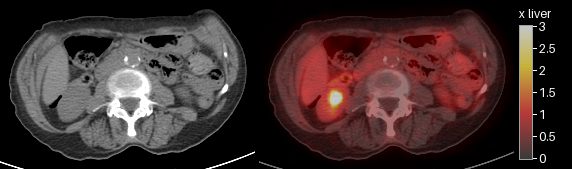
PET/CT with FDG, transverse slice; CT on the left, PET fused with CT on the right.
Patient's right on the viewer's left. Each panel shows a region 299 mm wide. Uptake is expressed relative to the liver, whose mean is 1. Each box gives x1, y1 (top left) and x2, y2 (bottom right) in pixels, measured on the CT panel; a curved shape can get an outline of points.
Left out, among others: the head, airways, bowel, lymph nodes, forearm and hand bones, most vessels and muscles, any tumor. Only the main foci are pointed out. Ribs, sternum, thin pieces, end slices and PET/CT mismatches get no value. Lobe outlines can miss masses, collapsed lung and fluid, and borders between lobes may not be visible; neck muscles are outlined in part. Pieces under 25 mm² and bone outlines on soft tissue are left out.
The slice passes through the abdomen.
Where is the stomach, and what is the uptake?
At x1=140 y1=33 x2=193 y2=53; mean uptake 0.6 times the liver's.
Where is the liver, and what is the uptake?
At x1=42 y1=43 x2=69 y2=104; here 0.9 times the whole liver's mean.
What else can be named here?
Left kidney: x1=178 y1=87 x2=188 y2=97
Aorta: x1=124 y1=52 x2=138 y2=64
Right psoas: x1=87 y1=81 x2=104 y2=109
Right deep back muscles: x1=81 y1=119 x2=125 y2=148; mean uptake 0.3 times the liver's
Left deep back muscles: x1=138 y1=112 x2=181 y2=145; mean uptake 0.3 times the liver's
Left rib: x1=221 y1=88 x2=226 y2=93
Right kidney: x1=57 y1=89 x2=88 y2=120; mean uptake 2.0 times the liver's
Vertebrae (parts of two levels): x1=102 y1=70 x2=154 y2=115 and outline 139,108 145,110 145,112 133,122 135,133 130,135 128,134 128,122 122,117 116,116 114,111 121,109 129,117 132,117
Left psoas: x1=152 y1=78 x2=172 y2=103; mean uptake 0.4 times the liver's
Increased uptake in or close to the right kidney lies at x1=71 y1=91 x2=82 y2=105; peak above 3 times the liver's mean, the top of the scale.